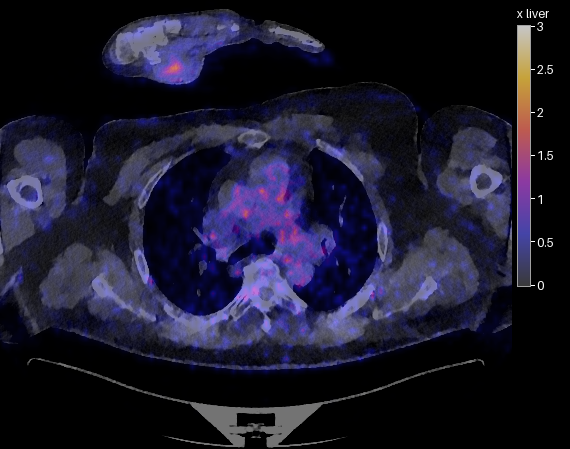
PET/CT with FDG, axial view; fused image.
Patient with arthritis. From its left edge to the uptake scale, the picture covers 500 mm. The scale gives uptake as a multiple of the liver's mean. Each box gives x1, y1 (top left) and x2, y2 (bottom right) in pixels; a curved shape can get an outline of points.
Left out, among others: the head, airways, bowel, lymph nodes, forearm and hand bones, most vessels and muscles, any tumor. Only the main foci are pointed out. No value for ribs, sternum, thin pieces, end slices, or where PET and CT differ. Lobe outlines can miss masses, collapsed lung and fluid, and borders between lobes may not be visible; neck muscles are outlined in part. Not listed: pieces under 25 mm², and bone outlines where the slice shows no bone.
Thoracic level.
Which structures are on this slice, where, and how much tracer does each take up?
Outlined structures:
- Left lower lobe: x1=295 y1=283 x2=343 y2=310
- Left upper lobe: x1=312 y1=150 x2=377 y2=302; mean uptake 0.2 times the liver's
- Right upper lobe: x1=143 y1=148 x2=240 y2=315; mean uptake 0.2 times the liver's
- Aorta: x1=218 y1=182 x2=252 y2=213 and x1=287 y1=259 x2=314 y2=285; mean uptake 0.7 times the liver's
- Pulmonary artery: x1=244 y1=155 x2=319 y2=259; mean uptake 0.8 times the liver's
- Left deep back muscles: x1=272 y1=311 x2=307 y2=336; mean uptake 0.4 times the liver's
- Right deep back muscles: x1=228 y1=311 x2=260 y2=336; mean uptake 0.3 times the liver's
- Left humerus: x1=470 y1=164 x2=503 y2=196; mean uptake 0.2 times the liver's
- Right humerus: x1=6 y1=174 x2=42 y2=207; mean uptake 0.3 times the liver's
- Left scapula: outline 427,277 432,277 436,282 436,289 427,298 418,299 404,310 398,310 383,318 375,318 375,311 378,309 390,313 410,302; mean uptake 0.3 times the liver's
- Right scapula: outline 98,274 103,274 112,292 127,305 143,309 152,314 154,319 136,315 112,298 96,295 92,280; mean uptake 0.3 times the liver's
- Sternum: x1=240 y1=129 x2=267 y2=146
- Vertebrae (parts of two levels): x1=233 y1=259 x2=298 y2=319 and x1=262 y1=317 x2=269 y2=332; mean uptake 0.6 times the liver's
- Right ribs: outline 169,161 170,164 160,175 142,207 140,207 138,201 147,181 and x1=134 y1=249 x2=148 y2=282 and outline 243,284 245,294 232,313 208,325 184,324 164,310 166,305 184,314 205,317 227,306
- Left ribs: x1=335 y1=152 x2=362 y2=180 and x1=377 y1=221 x2=387 y2=260 and x1=285 y1=286 x2=302 y2=308 and outline 368,286 373,288 364,304 345,316 328,316 344,308 358,292 364,291
A focus of increased uptake lies in the chest, right of the midline, at x1=167 y1=63 x2=179 y2=72; peak uptake 1.9 times the liver's mean.